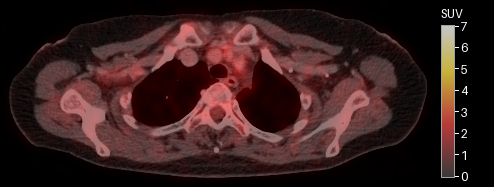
[18F]FDG PET/CT, axial slice; PET fused with CT.
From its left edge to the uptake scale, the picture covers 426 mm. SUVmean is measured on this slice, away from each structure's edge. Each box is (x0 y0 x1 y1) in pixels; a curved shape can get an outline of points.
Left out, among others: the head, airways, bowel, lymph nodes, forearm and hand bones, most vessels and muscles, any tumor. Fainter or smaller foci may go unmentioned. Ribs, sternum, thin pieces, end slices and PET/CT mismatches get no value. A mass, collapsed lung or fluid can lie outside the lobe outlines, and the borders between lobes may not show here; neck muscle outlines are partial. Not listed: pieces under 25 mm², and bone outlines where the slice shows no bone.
The slice passes through the chest.
| Structure | Location | Uptake |
|---|---|---|
| left upper lobe | (236 61 298 131) | SUVmean 0.5 |
| right upper lobe | (133 61 214 125) | SUVmean 0.6 |
| left deep back muscles | (221 129 246 148) | SUVmean 0.9 |
| right deep back muscles | (184 126 212 148) | SUVmean 0.8 |
| left clavicle | (234 25 262 45) | SUVmean 1.2 |
| right clavicle | (171 25 200 49) | SUVmean 1.5 |
| right humerus | (60 89 78 107) | - |
| left scapula | outline 358,89 368,96 369,101 352,112 338,139 338,151 327,156 335,131 330,127 317,130 | SUVmean 1.3 |
| right scapula | outline 79,94 89,104 106,109 104,120 95,127 95,133 107,148 107,155 99,154 84,133 82,118 62,109 65,102 | SUVmean 1.3 |
| vertebrae (parts of two levels) | (202 83 231 103) and outline 210,104 207,113 215,125 224,119 227,114 224,104 229,104 232,114 243,125 246,136 242,136 229,124 216,128 204,122 191,130 185,130 190,121 | - |
| right ribs | (152 51 172 71) and (121 94 130 107) and outline 200,100 202,102 201,108 183,127 169,133 153,134 156,129 184,119 198,105 and (124 115 137 128) | - |
| left ribs | (262 51 281 73) and (301 94 309 108) and outline 235,101 242,115 252,126 260,131 278,135 281,137 280,139 267,140 249,132 233,109 and (292 120 306 133) | - |